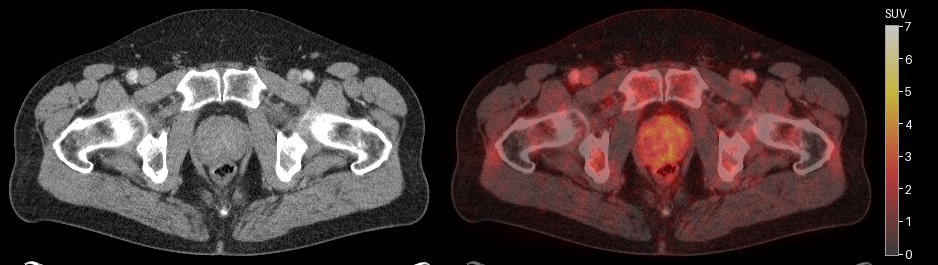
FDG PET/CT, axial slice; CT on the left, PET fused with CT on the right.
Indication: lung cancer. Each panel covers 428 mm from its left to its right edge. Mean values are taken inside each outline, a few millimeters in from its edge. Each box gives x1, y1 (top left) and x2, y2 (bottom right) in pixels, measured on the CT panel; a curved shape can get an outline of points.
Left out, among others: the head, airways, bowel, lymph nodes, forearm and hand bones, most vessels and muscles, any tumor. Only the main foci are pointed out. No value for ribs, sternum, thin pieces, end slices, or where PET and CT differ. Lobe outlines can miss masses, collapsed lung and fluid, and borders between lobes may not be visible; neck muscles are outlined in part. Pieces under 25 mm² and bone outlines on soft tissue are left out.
Pelvis.
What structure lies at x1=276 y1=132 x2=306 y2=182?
Left ischium, SUVmean about 1.7.
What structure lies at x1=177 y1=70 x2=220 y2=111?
Right pubic bone, SUVmean about 2.0.
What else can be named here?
Left femoral artery: x1=304 y1=70 x2=313 y2=80
Left iliopsoas: x1=319 y1=81 x2=347 y2=112; SUVmean about 1.0
Right femur: x1=53 y1=108 x2=146 y2=173; SUVmean about 0.9
Left femoral vein: x1=288 y1=69 x2=303 y2=82
Right femoral vein: x1=139 y1=67 x2=155 y2=83
Coccyx or lowest sacrum: x1=221 y1=207 x2=226 y2=214
Right femoral artery: x1=128 y1=70 x2=136 y2=80
Right ischium: x1=137 y1=132 x2=167 y2=183; SUVmean about 1.8
Left pubic bone: x1=224 y1=69 x2=264 y2=108; SUVmean about 1.9
Right iliopsoas: x1=97 y1=81 x2=124 y2=106; SUVmean about 1.1
Left femur: x1=302 y1=110 x2=391 y2=174; SUVmean about 0.9
Right gluteus maximus: x1=47 y1=169 x2=203 y2=237; SUVmean about 0.6
Left gluteus maximus: x1=237 y1=169 x2=398 y2=240; SUVmean about 0.7